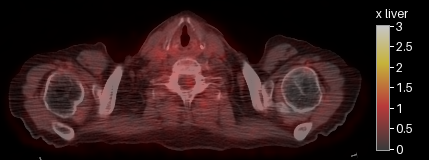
18F-FDG PET/CT, axial slice; PET fused with CT.
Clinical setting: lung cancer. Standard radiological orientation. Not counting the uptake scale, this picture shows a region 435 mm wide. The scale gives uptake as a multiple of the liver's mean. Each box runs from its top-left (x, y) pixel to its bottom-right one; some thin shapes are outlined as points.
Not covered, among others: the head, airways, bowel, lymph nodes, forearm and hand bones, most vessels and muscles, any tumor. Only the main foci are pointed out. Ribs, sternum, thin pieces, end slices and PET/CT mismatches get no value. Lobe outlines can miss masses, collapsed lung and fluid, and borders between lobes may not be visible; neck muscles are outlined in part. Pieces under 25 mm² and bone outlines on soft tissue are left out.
The slice passes through the thoracic inlet.
[{"structure": "left deep back muscles", "location": "(193, 97) to (214, 122)", "uptake": "mean uptake 0.5 times the liver's"}, {"structure": "right deep back muscles", "location": "(159, 95) to (180, 120)", "uptake": "mean uptake 0.5 times the liver's"}, {"structure": "left clavicle", "location": "(244, 65) to (266, 112)"}, {"structure": "right clavicle", "location": "(95, 70) to (119, 118)", "uptake": "mean uptake 0.3 times the liver's"}, {"structure": "left humerus", "location": "(281, 67) to (321, 113)", "uptake": "mean uptake 0.1 times the liver's"}, {"structure": "right humerus", "location": "(43, 72) to (84, 117)", "uptake": "mean uptake 0.1 times the liver's"}, {"structure": "left scapula", "location": "(262, 85) to (290, 112) and (294, 121) to (311, 139)"}, {"structure": "right scapula", "location": "(52, 120) to (72, 138) and (97, 90) to (101, 99)", "uptake": "mean uptake 0.2 times the liver's"}, {"structure": "vertebrae (parts of three levels)", "location": "(173, 58) to (208, 73) and outline (174, 71) (182, 73) (177, 76) (176, 82) (184, 90) (195, 85) (195, 76) (192, 73) (195, 72) (203, 77) (218, 77) (219, 81) (196, 93) (186, 105) (180, 95) (166, 85) (151, 82) (163, 75) (170, 76) and (152, 91) to (161, 96) and (213, 93) to (219, 98)", "uptake": "mean uptake 0.6 times the liver's"}]